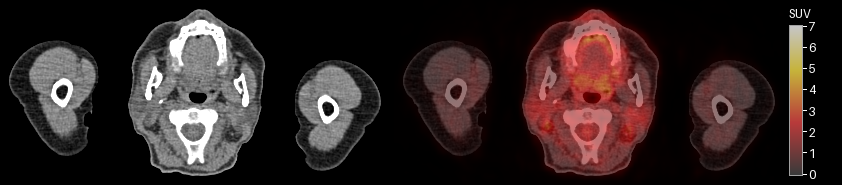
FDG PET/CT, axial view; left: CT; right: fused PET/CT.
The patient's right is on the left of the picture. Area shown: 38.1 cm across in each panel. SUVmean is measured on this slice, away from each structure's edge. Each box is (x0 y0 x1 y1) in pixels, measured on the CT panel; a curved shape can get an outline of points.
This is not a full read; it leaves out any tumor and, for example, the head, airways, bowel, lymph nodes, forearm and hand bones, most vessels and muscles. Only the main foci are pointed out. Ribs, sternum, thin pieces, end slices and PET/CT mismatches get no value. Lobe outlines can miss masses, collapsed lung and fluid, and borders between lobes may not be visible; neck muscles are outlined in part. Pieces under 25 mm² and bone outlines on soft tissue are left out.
Level of the upper cervical spine.
Anatomy and uptake:
- Left humerus: (318 94 338 122); SUVmean 0.4
- Right humerus: (51 78 72 106); SUVmean 0.6
- Cervical vertebrae (parts of two levels): (172 109 216 162) and (169 111 173 121); SUVmean 1.6
There is a focus of increased uptake at the level of the upper neck, over 4 cm in front of the spine, near the midline (peak SUV 4.0 in this picture), at (186 33 219 53). A focus of increased uptake lies at the level of the upper neck, near the midline, in front of the spine, at (179 66 224 96); peak SUV 3.6 in this picture. Focal uptake at the level of the upper neck, right of the midline, beside the spine, at (150 121 156 129): peak SUV 3.2 in this picture.